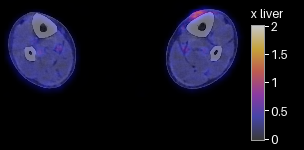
18F-FDG PET/CT, axial view; fused image.
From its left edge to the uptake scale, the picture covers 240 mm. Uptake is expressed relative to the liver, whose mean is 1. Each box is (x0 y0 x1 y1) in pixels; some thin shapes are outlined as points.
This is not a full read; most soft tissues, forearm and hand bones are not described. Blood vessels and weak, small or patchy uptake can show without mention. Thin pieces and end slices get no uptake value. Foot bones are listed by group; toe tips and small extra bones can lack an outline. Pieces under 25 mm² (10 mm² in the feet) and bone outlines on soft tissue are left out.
The slice passes through the lower legs.
Outlined structures:
- Left fibula: (210 45 221 61)
- Right fibula: (24 46 36 61)
- Left tibia: (187 11 214 36); mean uptake 0.1 times the liver's
- Right tibia: (32 13 55 38); mean uptake 0.1 times the liver's